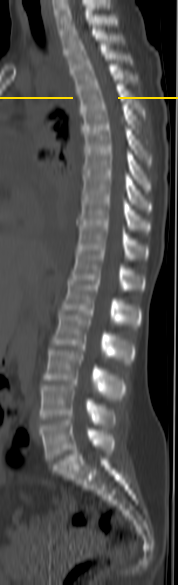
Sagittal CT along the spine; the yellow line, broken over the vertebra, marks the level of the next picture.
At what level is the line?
The line crosses the T5 vertebral body.
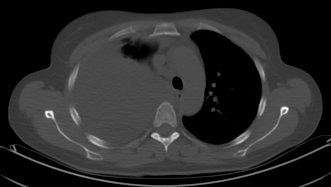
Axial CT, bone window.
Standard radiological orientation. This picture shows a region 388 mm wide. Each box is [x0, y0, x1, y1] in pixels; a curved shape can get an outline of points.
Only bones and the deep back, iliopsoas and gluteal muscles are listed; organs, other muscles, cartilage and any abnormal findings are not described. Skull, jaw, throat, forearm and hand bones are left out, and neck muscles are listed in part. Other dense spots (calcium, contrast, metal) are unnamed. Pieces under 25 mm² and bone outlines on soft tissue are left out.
On this slice:
- T5 vertebra: [154, 102, 176, 126] and [151, 133, 179, 149]
- Left 2nd rib: [200, 24, 219, 32]
- Left 3rd rib: [254, 58, 264, 80]
- Left 4th rib: [258, 97, 265, 116]
- Left 5th rib: [231, 131, 250, 145]
- Left 6th rib: [183, 132, 204, 147]
- Right 2nd rib: [110, 26, 131, 39]
- Right 3rd rib: [68, 65, 78, 89]
- Right 4th rib: [70, 106, 79, 125]
- Right 5th rib: [87, 135, 108, 148]
- Right 6th rib: [125, 129, 150, 147]
- Sternum: [151, 22, 178, 36]
- Left scapula: outline 283,106 288,109 280,118 276,127 263,138 252,144 243,155 235,155 239,150 246,148 266,134 276,124 280,109
- Right scapula: outline 47,110 53,112 54,118 64,134 86,148 99,153 101,158 87,157 80,145 66,138 58,130 54,121 45,116 45,111
- Left deep back muscles: [170, 140, 195, 157]
- Right deep back muscles: [137, 140, 162, 157]